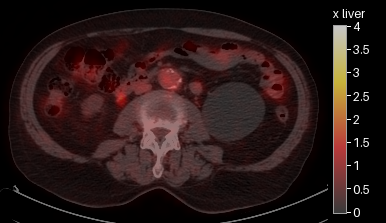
18F-FDG PET/CT, axial slice; PET fused with CT.
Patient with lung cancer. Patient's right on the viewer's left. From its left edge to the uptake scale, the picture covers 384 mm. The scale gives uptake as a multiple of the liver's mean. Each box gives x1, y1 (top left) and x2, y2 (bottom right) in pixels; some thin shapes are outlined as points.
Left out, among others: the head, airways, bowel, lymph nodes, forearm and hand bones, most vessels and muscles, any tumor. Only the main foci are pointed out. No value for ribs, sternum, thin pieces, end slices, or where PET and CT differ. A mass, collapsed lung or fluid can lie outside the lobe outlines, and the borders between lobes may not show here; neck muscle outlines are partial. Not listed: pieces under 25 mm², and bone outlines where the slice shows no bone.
The slice passes through the abdomen.
Left kidney: x1=233 y1=108 x2=260 y2=136. Right kidney at x1=82 y1=95 x2=101 y2=114. The aorta is at x1=157 y1=69 x2=179 y2=87, mean uptake 1.0 times the liver's. The inferior vena cava is at x1=136 y1=83 x2=151 y2=94. Left deep back muscles x1=166 y1=148 x2=207 y2=184: mean uptake 0.3 times the liver's. The right deep back muscles are at x1=110 y1=146 x2=151 y2=182, mean uptake 0.3 times the liver's. Left psoas, x1=187 y1=105 x2=206 y2=140, mean uptake 0.3 times the liver's. The right psoas is at x1=115 y1=103 x2=134 y2=134, mean uptake 0.3 times the liver's. The vertebrae (parts of two levels) are at outline 145,120 153,124 165,122 176,124 175,133 179,148 175,147 176,144 172,138 166,137 172,131 161,125 152,126 149,129 153,137 150,137 145,142 145,147 142,148 140,144 and outline 151,139 159,149 166,140 172,144 172,148 160,158 162,170 158,177 153,172 157,156 146,147.